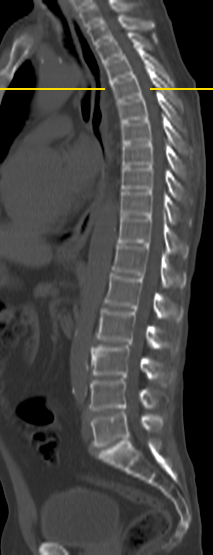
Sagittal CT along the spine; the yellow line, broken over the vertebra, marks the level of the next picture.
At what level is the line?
The line crosses the T5 vertebral body.
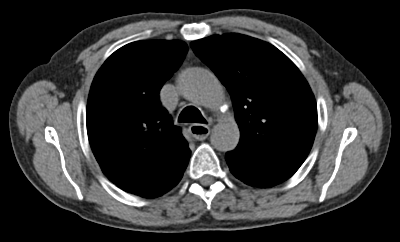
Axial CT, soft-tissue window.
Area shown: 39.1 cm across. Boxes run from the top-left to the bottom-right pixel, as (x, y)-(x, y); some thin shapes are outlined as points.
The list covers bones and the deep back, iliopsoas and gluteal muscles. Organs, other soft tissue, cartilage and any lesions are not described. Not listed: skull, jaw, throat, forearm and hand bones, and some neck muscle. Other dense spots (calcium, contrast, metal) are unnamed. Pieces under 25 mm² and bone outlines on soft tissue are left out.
The T5 vertebra is at (190, 144)-(221, 177) and (190, 183)-(224, 205). The left rib 3 is at (270, 38)-(304, 71). Left rib 4: (317, 98)-(326, 131). Left rib 5 at outline (314, 152) (316, 152) (315, 159) (302, 179) (289, 188) (283, 188) (287, 186) (290, 178). Left rib 6 at (223, 172)-(233, 187). The right rib 3 is at (105, 35)-(138, 59). Right rib 4: (77, 103)-(87, 157). Right rib 5: outline (102, 180) (122, 190) (125, 194) (144, 201) (144, 205) (131, 205) (122, 202) (109, 193) (103, 186). The right rib 6 is at (180, 182)-(187, 192). Sternum at (181, 23)-(209, 39). Left scapula: outline (347, 128) (354, 128) (356, 135) (342, 150) (335, 175) (320, 200) (322, 188) (335, 168) (342, 135). Right scapula at outline (46, 127) (53, 128) (57, 134) (66, 171) (79, 188) (81, 198) (63, 171) (58, 149) (45, 138). Left paraspinal muscles at (214, 194)-(247, 213). The right paraspinal muscles are at (170, 195)-(204, 216).